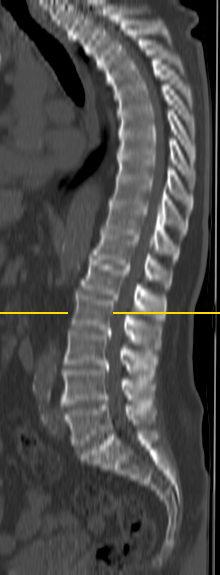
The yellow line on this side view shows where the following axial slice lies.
The line crosses the L2 vertebral body.
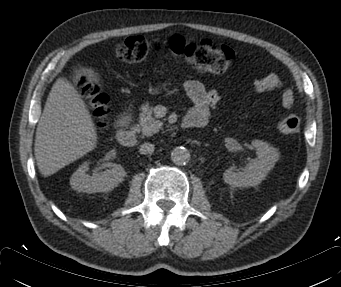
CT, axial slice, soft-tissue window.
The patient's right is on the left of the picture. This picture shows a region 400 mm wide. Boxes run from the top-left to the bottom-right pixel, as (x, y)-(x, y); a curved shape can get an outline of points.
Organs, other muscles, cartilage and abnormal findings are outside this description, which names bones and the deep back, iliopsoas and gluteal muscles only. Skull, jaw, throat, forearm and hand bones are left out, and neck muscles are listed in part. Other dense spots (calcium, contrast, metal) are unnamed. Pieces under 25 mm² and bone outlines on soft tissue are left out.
The part of L1 is at (158, 214)-(177, 244) and (153, 212)-(159, 223). L2 at (123, 167)-(204, 228). Left rib 9: (306, 130)-(315, 145). Left rib 10 at (299, 169)-(308, 187). Left rib 11: (260, 206)-(275, 222). The right rib 9 is at (29, 111)-(35, 122). The right rib 10 is at (28, 158)-(33, 178). Right rib 11 at (52, 205)-(65, 220). The right rib 12 is at (82, 222)-(96, 227). The left paraspinal muscles are at (171, 219)-(233, 257). The right paraspinal muscles are at (96, 217)-(156, 255). Left psoas muscle at (191, 178)-(208, 209). Right psoas muscle at (129, 176)-(140, 203).